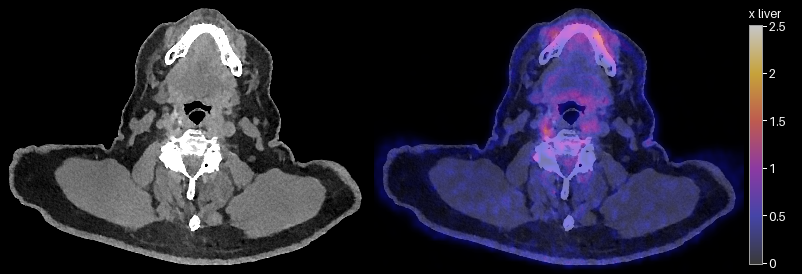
18F-FDG PET/CT, transverse slice; left: CT; right: fused PET/CT.
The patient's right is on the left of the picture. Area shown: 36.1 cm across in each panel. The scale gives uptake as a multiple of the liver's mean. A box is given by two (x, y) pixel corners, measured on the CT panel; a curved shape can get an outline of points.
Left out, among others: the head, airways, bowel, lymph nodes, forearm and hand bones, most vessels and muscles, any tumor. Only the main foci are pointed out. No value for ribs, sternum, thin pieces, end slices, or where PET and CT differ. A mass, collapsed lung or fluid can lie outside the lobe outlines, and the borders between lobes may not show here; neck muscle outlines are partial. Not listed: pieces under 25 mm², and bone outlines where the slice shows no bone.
Level of the middle cervical spine.
[{"structure": "left paraspinal muscles (part)", "location": "(199, 177)-(226, 216)", "uptake": "about 0.4 x liver"}, {"structure": "right paraspinal muscles (part)", "location": "(155, 180)-(180, 210)", "uptake": "about 0.3 x liver"}, {"structure": "cervical vertebrae (parts of four levels)", "location": "(165, 135)-(218, 154) and (160, 147)-(184, 172) and (179, 150)-(186, 155) and (199, 150)-(219, 174) and (182, 173)-(201, 197) and (190, 215)-(199, 229)", "uptake": "about 0.6 x liver"}]